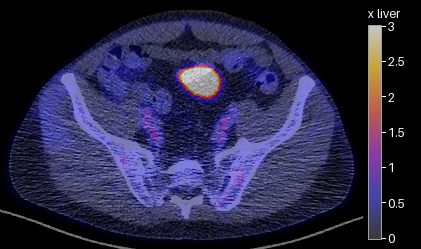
[18F]FDG PET/CT, axial view; PET fused with CT.
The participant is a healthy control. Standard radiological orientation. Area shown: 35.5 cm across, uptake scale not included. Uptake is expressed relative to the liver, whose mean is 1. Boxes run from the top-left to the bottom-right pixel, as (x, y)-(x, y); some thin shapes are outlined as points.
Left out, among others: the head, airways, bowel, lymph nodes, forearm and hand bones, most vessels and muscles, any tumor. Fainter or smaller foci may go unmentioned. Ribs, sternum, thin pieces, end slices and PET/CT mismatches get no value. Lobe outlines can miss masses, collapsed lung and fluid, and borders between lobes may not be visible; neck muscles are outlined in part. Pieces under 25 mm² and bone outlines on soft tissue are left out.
The slice passes through the pelvis.
Anatomy and uptake:
- Left iliac artery: (228, 103)-(234, 109)
- Right iliac artery: (141, 107)-(151, 117)
- Left iliac vein: (221, 113)-(233, 128)
- Right iliac vein: (143, 117)-(157, 129)
- Left paraspinal muscles: (194, 204)-(214, 219)
- Right paraspinal muscles: (155, 203)-(180, 220); about 0.2 x liver
- Left gluteus maximus: (232, 178)-(310, 220); about 0.2 x liver
- Right gluteus maximus: (51, 164)-(144, 220); about 0.2 x liver
- Left gluteus medius: outline (322, 103) (331, 110) (330, 139) (324, 157) (310, 168) (265, 185) (252, 186) (255, 175) (266, 161) (308, 134) (314, 125) (317, 107); about 0.3 x liver
- Right gluteus medius: outline (44, 98) (53, 101) (57, 117) (68, 134) (113, 164) (119, 172) (119, 179) (106, 180) (85, 169) (52, 159) (44, 148) (41, 134) (40, 103); about 0.4 x liver
- Left gluteus minimus: outline (311, 92) (316, 93) (317, 98) (313, 125) (301, 139) (282, 146) (302, 125) (306, 98); about 0.2 x liver
- Right gluteus minimus: outline (58, 89) (67, 95) (71, 116) (102, 149) (89, 145) (64, 128) (55, 106); about 0.3 x liver
- Left iliopsoas muscle: (231, 80)-(297, 140); about 0.3 x liver
- Right iliopsoas muscle: (81, 86)-(140, 136); about 0.3 x liver
- Left iliac bone: outline (305, 75) (313, 80) (314, 85) (302, 107) (301, 125) (260, 160) (242, 190) (239, 202) (225, 211) (217, 209) (215, 204) (225, 193) (232, 167) (243, 154) (240, 140) (245, 138) (249, 143) (257, 143) (273, 135) (288, 119) (297, 102) (298, 80); about 0.6 x liver
- Right iliac bone: outline (64, 73) (73, 73) (93, 119) (117, 137) (133, 143) (133, 154) (144, 174) (142, 182) (150, 195) (145, 197) (147, 205) (132, 194) (108, 147) (75, 120) (71, 97) (61, 82); about 0.6 x liver
- Sacrum: outline (237, 143) (242, 144) (242, 154) (228, 170) (230, 173) (222, 178) (216, 203) (203, 193) (205, 190) (200, 183) (180, 183) (169, 186) (168, 193) (158, 205) (152, 191) (154, 186) (149, 180) (151, 177) (143, 173) (134, 154) (134, 146) (150, 150) (153, 165) (163, 172) (182, 161) (181, 158) (196, 160) (202, 173) (208, 175) (217, 168) (215, 155) and (169, 195)-(204, 217); about 0.5 x liver
Further areas of uptake in the abdomen or pelvis: (180, 67)-(219, 96); peak above the display maximum of 3 x liver.